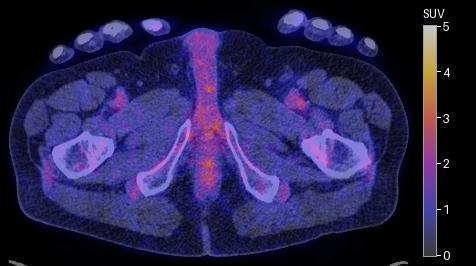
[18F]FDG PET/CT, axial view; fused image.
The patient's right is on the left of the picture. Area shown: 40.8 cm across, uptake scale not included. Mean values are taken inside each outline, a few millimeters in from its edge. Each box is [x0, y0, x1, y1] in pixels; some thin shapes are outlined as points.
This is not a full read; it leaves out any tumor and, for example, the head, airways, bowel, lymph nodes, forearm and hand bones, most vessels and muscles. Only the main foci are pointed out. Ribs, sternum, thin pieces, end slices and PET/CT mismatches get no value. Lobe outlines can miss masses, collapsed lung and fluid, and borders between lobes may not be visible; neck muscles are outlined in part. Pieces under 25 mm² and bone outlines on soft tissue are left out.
The slice passes through the pelvis.
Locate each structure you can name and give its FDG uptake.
On this slice:
Left gluteus maximus: [234, 184, 367, 235]; SUVmean about 0.7
Right gluteus maximus: [50, 185, 178, 234]; SUVmean about 0.6
Left iliopsoas: [310, 115, 327, 130]
Right iliopsoas: [87, 118, 103, 129]
Left inferior pubic (ischiopubic) ramus and ischium: outline 225,122 235,130 244,157 265,175 278,179 275,194 269,201 257,198 245,186 225,137; SUVmean about 1.2
Right inferior pubic (ischiopubic) ramus and ischium: outline 188,119 189,135 173,165 169,184 155,194 145,195 139,189 137,175 152,170 165,160 176,141 177,131; SUVmean about 1.2
Left femur: [302, 129, 369, 178]; SUVmean about 1.2
Right femur: [52, 131, 113, 178]; SUVmean about 1.2